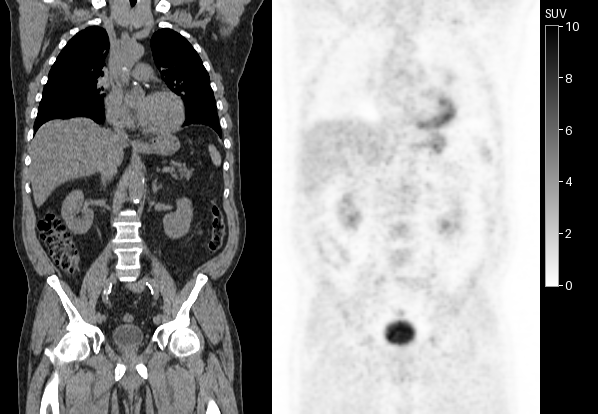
PET/CT with FDG, coronal slice; left: CT; right: PET, darker meaning more uptake.
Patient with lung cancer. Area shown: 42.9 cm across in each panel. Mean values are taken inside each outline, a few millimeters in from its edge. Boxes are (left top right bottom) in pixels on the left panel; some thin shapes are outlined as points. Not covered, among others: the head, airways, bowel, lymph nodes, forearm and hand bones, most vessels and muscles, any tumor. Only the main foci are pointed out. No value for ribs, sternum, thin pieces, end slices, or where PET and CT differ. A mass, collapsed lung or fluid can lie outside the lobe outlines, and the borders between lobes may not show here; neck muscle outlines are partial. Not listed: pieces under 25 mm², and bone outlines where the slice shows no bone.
The plane lies in the middle of the trunk.
[{"structure": "left adrenal gland", "location": "(152 178 160 192)"}, {"structure": "urinary bladder", "location": "(113 324 142 347)", "uptake": "peak SUV 9.4 in this picture"}, {"structure": "left kidney", "location": "(162 197 193 239)", "uptake": "SUVmean about 2.3"}, {"structure": "right kidney", "location": "(60 189 92 233)", "uptake": "SUVmean about 2.1"}, {"structure": "liver", "location": "(29 118 127 205)", "uptake": "SUVmean about 1.9"}, {"structure": "left lower lobe", "location": "(183 82 220 136)", "uptake": "SUVmean about 0.4"}, {"structure": "right lower lobe", "location": "(34 71 103 132)", "uptake": "SUVmean about 0.4"}, {"structure": "right middle lobe", "location": "(73 73 102 106)", "uptake": "SUVmean about 0.6"}, {"structure": "left upper lobe", "location": "(150 28 208 102)", "uptake": "SUVmean about 0.5"}, {"structure": "right upper lobe", "location": "(51 26 108 78)", "uptake": "SUVmean about 0.4"}, {"structure": "pancreas", "location": "(170 169 192 179)", "uptake": "SUVmean about 1.0"}, {"structure": "spleen", "location": "(208 144 220 166)", "uptake": "SUVmean about 1.8"}, {"structure": "stomach", "location": "(138 135 178 154)", "uptake": "SUVmean about 2.8"}, {"structure": "left thyroid lobe", "location": "(132 2 142 27)", "uptake": "SUVmean about 1.3"}, {"structure": "right thyroid lobe", "location": "(121 0 131 23)"}, {"structure": "myocardium", "location": "outline 154,90 170,90 182,99 184,117 182,125 178,128 170,132 148,132 139,125 140,120 146,126 167,127 174,124 178,119 179,111 174,99 166,95 148,96", "uptake": "SUVmean about 2.6"}, {"structure": "left atrium", "location": "(136 109 142 119)"}, {"structure": "right atrium", "location": "(106 94 131 126)", "uptake": "SUVmean about 1.1"}, {"structure": "left ventricle", "location": "(137 96 178 126)", "uptake": "SUVmean about 2.8"}, {"structure": "aorta", "location": "(120 43 143 80) and (129 167 144 199) and (124 88 141 106)", "uptake": "SUVmean about 1.5"}, {"structure": "left iliac artery", "location": "(139 277 158 299) and (156 311 161 316)", "uptake": "SUVmean about 1.5"}, {"structure": "right iliac artery", "location": "(101 285 110 302)"}, {"structure": "left iliac vein", "location": "(127 281 145 291)", "uptake": "SUVmean about 1.2"}, {"structure": "left external iliac or femoral vein", "location": "(152 315 159 323)"}, {"structure": "right iliac vein", "location": "(104 274 114 286) and (96 313 102 323)"}, {"structure": "inferior vena cava", "location": "(100 157 116 181) and (113 126 126 139)", "uptake": "SUVmean about 1.3"}, {"structure": "portal and splenic vein", "location": "(162 167 172 171)"}, {"structure": "pulmonary artery", "location": "(130 64 150 80)", "uptake": "SUVmean about 1.5"}, {"structure": "left gluteus medius", "location": "(204 290 222 327)", "uptake": "SUVmean about 1.2"}, {"structure": "right gluteus medius", "location": "(31 294 51 342)", "uptake": "SUVmean about 1.2"}, {"structure": "left gluteus minimus", "location": "(193 288 210 332)", "uptake": "SUVmean about 1.1"}, {"structure": "right gluteus minimus", "location": "(49 287 63 331)", "uptake": "SUVmean about 0.9"}, {"structure": "left iliopsoas", "location": "(152 259 194 321) and (190 356 201 374)", "uptake": "SUVmean about 1.2"}, {"structure": "right iliopsoas", "location": "outline 106,245 108,247 108,258 105,278 94,305 94,319 92,323 87,323 71,300 68,299 62,285 64,283 74,294 79,294 89,266 and (61 369 69 379)", "uptake": "SUVmean about 1.2"}, {"structure": "left ilium and acetabulum", "location": "outline 198,274 204,274 207,278 197,290 196,297 188,309 188,323 169,332 166,337 166,344 163,347 158,346 152,338 155,330 164,322 173,320 176,317 183,302 192,295", "uptake": "SUVmean about 1.4"}, {"structure": "left pubic bone", "location": "(136 363 147 377)", "uptake": "SUVmean about 1.1"}, {"structure": "right ilium and acetabulum", "location": "outline 53,274 58,279 59,286 79,316 87,324 96,326 102,333 102,346 97,353 94,351 93,341 88,336 85,338 82,334 68,332 67,326 70,321 68,313 59,294 47,282 47,277", "uptake": "SUVmean about 1.4"}, {"structure": "right pubic bone", "location": "(115 363 124 379)", "uptake": "SUVmean about 1.3"}, {"structure": "left clavicle", "location": "(156 0 169 12)", "uptake": "SUVmean about 1.0"}, {"structure": "right clavicle", "location": "(92 0 104 8)"}, {"structure": "left femur", "location": "(169 328 199 357) and (206 401 219 413)", "uptake": "SUVmean about 0.8"}, {"structure": "right femur", "location": "(45 332 89 362) and (40 373 58 413)", "uptake": "SUVmean about 0.9"}, {"structure": "right humerus", "location": "(43 0 52 3)"}, {"structure": "vertebrae (parts of four levels)", "location": "(120 210 135 214) and (112 223 140 241) and (114 247 141 269) and (120 277 135 280)", "uptake": "SUVmean about 2.1"}, {"structure": "right ribs", "location": "(89 19 100 23) and (70 28 77 33) and (59 41 65 48) and (49 56 55 65) and (42 77 46 83) and (36 94 41 100) and (31 109 36 117) and (27 129 32 139) and (26 155 29 164) and (26 184 28 192)"}, {"structure": "left ribs", "location": "(159 22 170 27) and (181 32 189 36) and (194 43 199 51) and (203 62 208 70) and (211 82 215 91) and (216 101 221 110) and (220 118 225 128) and (223 139 229 147) and (223 163 227 169) and (223 189 227 196)"}]
Increased uptake in or close to the right kidney lies at (78 217 81 220); peak SUV 4.5 in this picture.